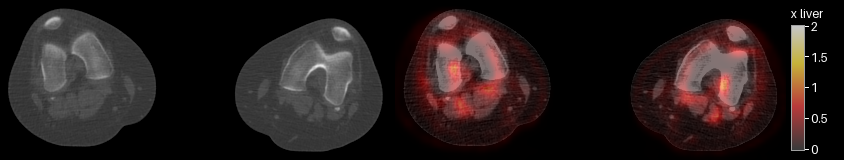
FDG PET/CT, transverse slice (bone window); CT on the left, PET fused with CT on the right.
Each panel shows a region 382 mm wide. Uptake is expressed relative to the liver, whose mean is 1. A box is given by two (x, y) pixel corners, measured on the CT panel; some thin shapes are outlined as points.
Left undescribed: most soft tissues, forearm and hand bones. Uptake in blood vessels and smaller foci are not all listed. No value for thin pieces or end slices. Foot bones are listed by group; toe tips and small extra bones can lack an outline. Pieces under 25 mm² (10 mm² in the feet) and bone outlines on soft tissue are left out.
At or near the knees.
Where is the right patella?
At (42, 16)-(62, 29).
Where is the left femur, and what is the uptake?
At (280, 41)-(352, 107); mean uptake 0.2 times the liver's away from the focus.
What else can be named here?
Left patella: (331, 26)-(352, 41); mean uptake 0.2 times the liver's
Right femur: (40, 31)-(111, 92); mean uptake 0.2 times the liver's outside the focus
A focus of increased uptake lies in the right femur, at (55, 64)-(62, 74); peak uptake 1.0 times the liver's mean. There is a focus of increased uptake in the left femur (peak uptake 1.0 times the liver's mean), at (325, 78)-(331, 90). A blood vessel, other physiologic uptake, inflammation or a lesion can look like this.